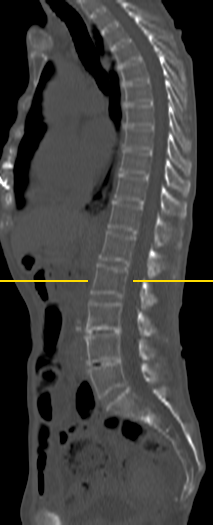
The yellow line on this side view shows where the following axial slice lies.
The line crosses the L2 vertebral body.
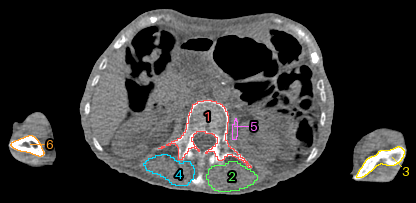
Axial CT, soft-tissue window.
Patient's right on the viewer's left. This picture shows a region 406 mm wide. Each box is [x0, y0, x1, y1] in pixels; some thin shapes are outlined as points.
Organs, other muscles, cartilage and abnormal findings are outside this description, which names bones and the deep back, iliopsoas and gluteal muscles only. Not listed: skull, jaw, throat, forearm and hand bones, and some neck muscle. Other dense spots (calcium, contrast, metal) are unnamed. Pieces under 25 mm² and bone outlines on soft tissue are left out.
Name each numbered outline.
1: L2 vertebra
2: left deep back muscles
3: left humerus
4: right deep back muscles
5: left psoas
6: right humerus
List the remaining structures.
Part of L1: [192, 177, 202, 182]
Left 8th rib: [317, 80, 324, 90]
Left 10th rib: [322, 112, 324, 123]
Left 11th rib: [308, 148, 316, 159]
Right 7th rib: [115, 41, 120, 47]
Right 8th rib: [100, 60, 105, 68]
Right 9th rib: [92, 75, 97, 83]
Right 10th rib: [84, 103, 88, 113]
Right 11th rib: [94, 138, 100, 148]
Right psoas: [174, 117, 179, 133]